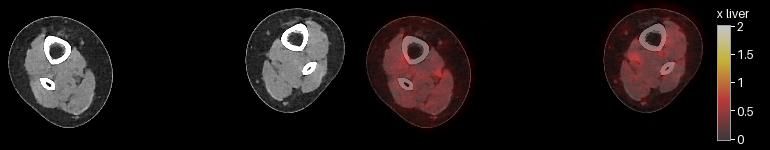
18F-FDG PET/CT, axial view; left: CT; right: fused PET/CT.
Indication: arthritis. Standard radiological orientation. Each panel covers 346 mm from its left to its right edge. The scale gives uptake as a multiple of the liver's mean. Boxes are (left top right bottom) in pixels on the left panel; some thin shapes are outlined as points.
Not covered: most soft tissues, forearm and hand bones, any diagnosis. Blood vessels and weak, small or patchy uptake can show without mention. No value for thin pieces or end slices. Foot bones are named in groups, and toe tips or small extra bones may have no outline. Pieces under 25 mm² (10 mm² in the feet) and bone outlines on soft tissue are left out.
The slice passes through the lower legs.
[{"structure": "left fibula", "location": "(303 62 316 75)"}, {"structure": "right fibula", "location": "(40 77 55 90)"}, {"structure": "left tibia", "location": "(281 24 308 52)", "uptake": "about 0.1 x liver"}, {"structure": "right tibia", "location": "(43 36 70 64)", "uptake": "about 0.1 x liver"}]